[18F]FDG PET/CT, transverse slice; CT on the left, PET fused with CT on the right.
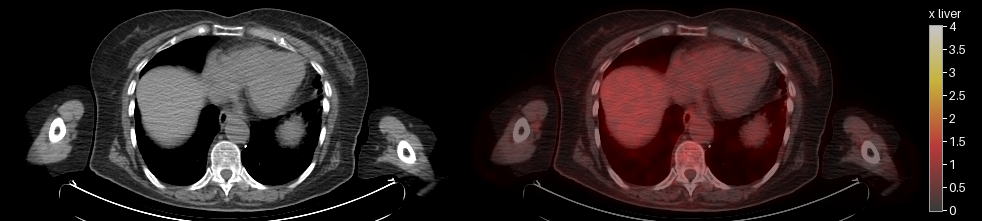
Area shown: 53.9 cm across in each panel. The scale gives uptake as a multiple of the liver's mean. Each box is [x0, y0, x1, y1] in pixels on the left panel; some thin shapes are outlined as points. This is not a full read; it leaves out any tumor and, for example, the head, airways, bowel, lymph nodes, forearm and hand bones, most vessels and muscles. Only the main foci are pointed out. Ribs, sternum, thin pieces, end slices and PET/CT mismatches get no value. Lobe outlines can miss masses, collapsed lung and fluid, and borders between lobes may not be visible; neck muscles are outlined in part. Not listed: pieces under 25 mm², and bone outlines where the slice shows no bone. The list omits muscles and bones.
Level of the lung bases and upper abdomen.
| Structure | Location | Uptake |
|---|---|---|
| liver | [136, 67, 207, 144] | here 1.0 times the whole liver's mean |
| left lower lobe | [241, 100, 321, 185] | mean uptake 0.3 times the liver's |
| right lower lobe | [135, 105, 219, 185] | mean uptake 0.5 times the liver's |
| right middle lobe | [140, 36, 216, 75] | mean uptake 0.3 times the liver's |
| left upper lobe | [313, 76, 321, 93] | - |
| spleen | [280, 121, 302, 143] | - |
| myocardium | outline 286,52 298,55 304,62 303,80 280,111 269,115 258,114 248,105 244,86 262,63 | mean uptake 0.6 times the liver's |
| right atrium | [206, 62, 235, 96] | mean uptake 0.7 times the liver's |
| left ventricle | [253, 58, 299, 105] | mean uptake 0.6 times the liver's |
| right ventricle | [218, 44, 280, 86] | mean uptake 0.7 times the liver's |
| aorta | [225, 119, 249, 143] | mean uptake 0.8 times the liver's |
| inferior vena cava | [207, 87, 224, 103] | - |